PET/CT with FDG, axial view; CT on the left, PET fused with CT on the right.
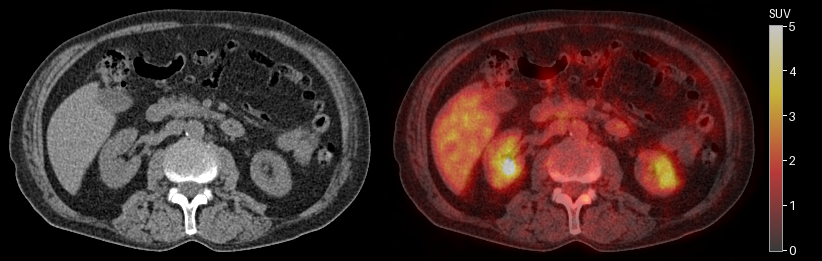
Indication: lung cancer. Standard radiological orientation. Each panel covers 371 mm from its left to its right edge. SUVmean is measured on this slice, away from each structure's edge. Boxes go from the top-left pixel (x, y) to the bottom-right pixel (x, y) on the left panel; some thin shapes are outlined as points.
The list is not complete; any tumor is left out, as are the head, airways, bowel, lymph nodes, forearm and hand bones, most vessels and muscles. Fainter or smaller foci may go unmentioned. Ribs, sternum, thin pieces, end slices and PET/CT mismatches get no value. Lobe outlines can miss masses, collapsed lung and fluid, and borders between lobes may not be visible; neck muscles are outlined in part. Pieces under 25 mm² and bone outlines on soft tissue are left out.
Abdomen.
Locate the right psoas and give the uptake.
At (147, 151) to (162, 187); SUVmean about 0.9.
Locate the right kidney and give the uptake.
At (98, 128) to (140, 187); SUVmean about 2.9.
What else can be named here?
Liver: (46, 82) to (114, 193); SUVmean about 2.3
Gallbladder: (98, 89) to (130, 111); SUVmean about 1.4
Vertebrae (parts of two levels): (167, 169) to (216, 182) and (167, 188) to (176, 199) and (204, 189) to (211, 199) and (172, 194) to (206, 233)
Right deep back muscles: (120, 202) to (182, 239); SUVmean about 0.7
Inferior vena cava: (166, 120) to (185, 133)
Left psoas: (221, 151) to (236, 187); SUVmean about 1.1
Left deep back muscles: (198, 200) to (265, 239); SUVmean about 0.8
Aorta: (184, 120) to (203, 137); SUVmean about 1.8
Left kidney: (251, 149) to (291, 196); SUVmean about 2.5
Pancreas: (163, 95) to (202, 116); SUVmean about 1.6
Increased uptake in or close to the right kidney lies at (117, 156) to (130, 175); peak over SUV 5, where the scale ends.